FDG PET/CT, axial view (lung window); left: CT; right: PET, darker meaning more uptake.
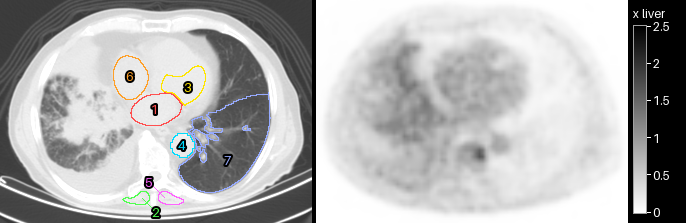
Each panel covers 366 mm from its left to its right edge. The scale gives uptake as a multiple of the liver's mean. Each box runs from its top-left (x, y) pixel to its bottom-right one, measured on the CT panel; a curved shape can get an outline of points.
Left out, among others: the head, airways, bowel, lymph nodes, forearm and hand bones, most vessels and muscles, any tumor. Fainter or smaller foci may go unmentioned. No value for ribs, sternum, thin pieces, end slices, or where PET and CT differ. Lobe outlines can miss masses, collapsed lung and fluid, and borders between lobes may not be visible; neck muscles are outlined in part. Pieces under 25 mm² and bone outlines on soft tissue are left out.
Thoracic level.
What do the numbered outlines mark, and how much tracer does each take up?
1: left atrium, mean uptake 0.8 times the liver's
2: right deep back muscles
3: left ventricle, mean uptake 0.8 times the liver's
4: aorta, mean uptake 0.8 times the liver's
5: left deep back muscles
6: right atrium, mean uptake 0.8 times the liver's
7: left lower lobe, mean uptake 0.2 times the liver's
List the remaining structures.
Right lower lobe: outline (41, 118) (46, 126) (44, 129) (47, 130) (53, 126) (55, 130) (58, 130) (51, 131) (49, 133) (50, 136) (53, 134) (54, 138) (61, 139) (77, 147) (85, 145) (75, 156) (75, 160) (82, 155) (86, 155) (89, 159) (94, 158) (97, 152) (94, 148) (97, 147) (101, 151) (105, 151) (104, 157) (97, 159) (90, 167) (91, 163) (86, 157) (84, 164) (79, 165) (79, 170) (60, 165) (51, 159) (47, 152) and (41, 80) to (67, 120)
Left upper lobe: (188, 29) to (267, 111); mean uptake 0.1 times the liver's
Myocardium: outline (194, 55) (206, 59) (212, 67) (213, 85) (205, 104) (190, 111) (185, 106) (202, 92) (206, 81) (204, 68) (197, 64) (181, 75) (168, 74) (166, 71); mean uptake 0.6 times the liver's
Right ventricle: (139, 38) to (195, 73); mean uptake 0.7 times the liver's
Sternum: (142, 20) to (171, 31)
Vertebrae (parts of two levels): (128, 142) to (180, 196) and (151, 194) to (155, 204); mean uptake 0.9 times the liver's
Right ribs: (81, 28) to (90, 34) and (39, 55) to (56, 85) and (31, 108) to (40, 142) and outline (54, 176) (74, 190) (86, 195) (117, 196) (99, 201) (83, 200) (60, 186)
Left ribs: (223, 27) to (247, 43) and (268, 77) to (276, 113) and outline (271, 139) (273, 141) (268, 154) (256, 172) (246, 182) (265, 145) and outline (171, 171) (185, 186) (209, 196) (209, 199) (200, 200) (185, 194) (181, 185) (177, 181) (170, 179) (169, 174)